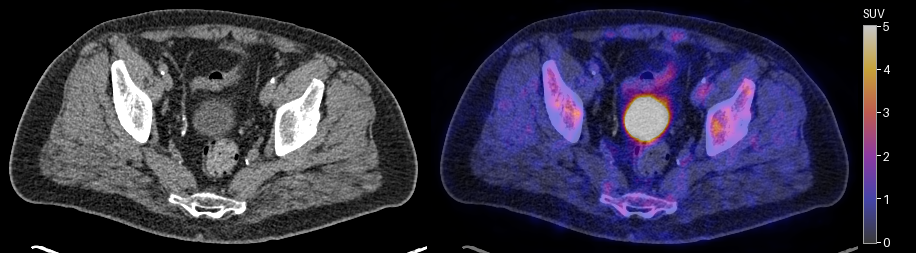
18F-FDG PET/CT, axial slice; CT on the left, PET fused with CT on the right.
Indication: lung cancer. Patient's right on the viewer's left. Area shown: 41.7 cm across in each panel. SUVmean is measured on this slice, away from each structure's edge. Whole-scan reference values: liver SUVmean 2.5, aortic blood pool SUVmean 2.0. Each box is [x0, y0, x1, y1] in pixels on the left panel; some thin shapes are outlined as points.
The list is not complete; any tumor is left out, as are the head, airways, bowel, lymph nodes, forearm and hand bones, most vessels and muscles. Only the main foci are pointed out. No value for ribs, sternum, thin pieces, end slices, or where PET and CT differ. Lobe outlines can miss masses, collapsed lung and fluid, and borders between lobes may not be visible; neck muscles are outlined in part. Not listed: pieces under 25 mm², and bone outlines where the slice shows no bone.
Pelvis.
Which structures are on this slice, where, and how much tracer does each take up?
[{"structure": "urinary bladder", "location": "[195, 106, 230, 131]", "uptake": "peak over SUV 5, where the scale ends"}, {"structure": "left external iliac artery", "location": "[270, 76, 276, 86]"}, {"structure": "right external iliac artery", "location": "[159, 64, 167, 74]"}, {"structure": "left external iliac vein", "location": "[260, 82, 273, 103]"}, {"structure": "right external iliac vein", "location": "[162, 73, 173, 89]"}, {"structure": "left gluteus maximus", "location": "[253, 156, 376, 217]", "uptake": "SUVmean about 0.6"}, {"structure": "right gluteus maximus", "location": "[42, 127, 166, 211]", "uptake": "SUVmean about 0.6"}, {"structure": "left gluteus medius", "location": "[297, 87, 372, 168]", "uptake": "SUVmean about 0.9"}, {"structure": "right gluteus medius", "location": "[60, 62, 104, 145]", "uptake": "SUVmean about 1.0"}, {"structure": "left gluteus minimus", "location": "outline 331,82 338,82 341,86 338,114 323,141 307,151 305,149 324,117", "uptake": "SUVmean about 0.8"}, {"structure": "right gluteus minimus", "location": "outline 97,56 102,56 107,64 107,94 124,134 114,131 106,123 94,94 91,72", "uptake": "SUVmean about 0.9"}, {"structure": "left iliopsoas", "location": "[274, 59, 326, 101]", "uptake": "SUVmean about 0.8"}, {"structure": "right iliopsoas", "location": "[114, 42, 159, 97]", "uptake": "SUVmean about 0.7"}, {"structure": "left ilium and acetabulum", "location": "[274, 79, 323, 155]", "uptake": "SUVmean about 1.9"}, {"structure": "right ilium", "location": "[111, 61, 152, 141]", "uptake": "SUVmean about 1.8"}, {"structure": "sacrum", "location": "[170, 193, 244, 217]", "uptake": "SUVmean about 1.4"}]